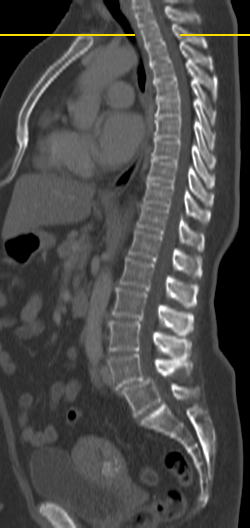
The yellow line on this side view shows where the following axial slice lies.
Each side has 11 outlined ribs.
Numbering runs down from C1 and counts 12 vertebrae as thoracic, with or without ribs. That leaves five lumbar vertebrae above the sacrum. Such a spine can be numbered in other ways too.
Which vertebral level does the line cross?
The line crosses the T2 vertebral body.
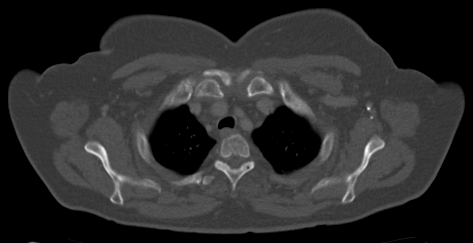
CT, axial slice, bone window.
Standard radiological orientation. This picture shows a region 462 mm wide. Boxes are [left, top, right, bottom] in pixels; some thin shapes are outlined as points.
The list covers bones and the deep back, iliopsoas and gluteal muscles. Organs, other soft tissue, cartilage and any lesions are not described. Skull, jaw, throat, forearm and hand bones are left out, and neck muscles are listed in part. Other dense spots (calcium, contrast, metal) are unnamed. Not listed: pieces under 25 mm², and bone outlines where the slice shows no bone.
[{"structure": "T2", "location": "[220, 134, 249, 158] and outline 216,162 226,163 231,170 236,170 247,162 252,162 253,167 239,177 233,189 230,179 214,167"}, {"structure": "part of T3", "location": "[202, 176, 212, 184]"}, {"structure": "left rib 1", "location": "outline 281,83 286,83 289,90 308,106 314,116 299,113 289,107 281,94 279,85"}, {"structure": "left rib 2", "location": "[320, 134, 332, 160]"}, {"structure": "right rib 1", "location": "[159, 81, 191, 108]"}, {"structure": "right rib 2", "location": "[138, 132, 149, 162]"}, {"structure": "right rib 3", "location": "[175, 172, 202, 184]"}, {"structure": "sternum", "location": "[205, 70, 233, 85] and [236, 70, 251, 83]"}, {"structure": "left clavicle", "location": "[246, 76, 274, 96]"}, {"structure": "right clavicle", "location": "[194, 78, 222, 97]"}, {"structure": "left scapula", "location": "outline 374,134 384,141 384,146 372,155 357,178 355,196 351,201 341,202 343,178 311,193 322,179 342,178 352,171"}, {"structure": "right scapula", "location": "outline 89,140 97,140 104,146 115,169 137,181 152,180 160,187 159,192 152,187 126,183 121,188 123,203 112,202 112,180 100,160 85,150 84,145"}, {"structure": "left paraspinal muscles", "location": "[238, 174, 271, 201]"}, {"structure": "right paraspinal muscles", "location": "[199, 174, 229, 199]"}]